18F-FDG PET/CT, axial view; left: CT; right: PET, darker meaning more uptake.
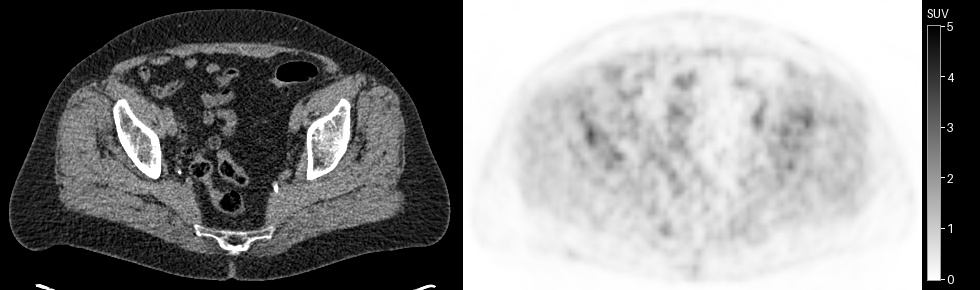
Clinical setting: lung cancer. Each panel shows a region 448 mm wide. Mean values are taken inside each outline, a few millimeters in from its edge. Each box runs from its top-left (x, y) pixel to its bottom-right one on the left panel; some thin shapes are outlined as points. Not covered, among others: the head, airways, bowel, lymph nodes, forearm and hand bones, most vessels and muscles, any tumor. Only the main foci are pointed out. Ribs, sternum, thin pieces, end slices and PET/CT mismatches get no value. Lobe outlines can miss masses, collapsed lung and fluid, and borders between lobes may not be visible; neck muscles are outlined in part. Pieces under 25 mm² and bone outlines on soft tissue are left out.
The slice passes through the pelvis.
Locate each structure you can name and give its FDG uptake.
[{"structure": "left external iliac artery", "location": "(294, 100) to (302, 110)"}, {"structure": "right external iliac artery", "location": "(163, 106) to (173, 118)"}, {"structure": "left external iliac vein", "location": "(289, 109) to (300, 130)"}, {"structure": "right external iliac vein", "location": "(168, 117) to (177, 134)"}, {"structure": "left gluteus maximus", "location": "(275, 180) to (399, 247)", "uptake": "SUVmean 0.8"}, {"structure": "right gluteus maximus", "location": "outline (64, 175) (168, 209) (191, 229) (193, 245) (183, 247) (151, 231) (67, 205) (60, 191) (60, 180)", "uptake": "SUVmean 0.7"}, {"structure": "left gluteus medius", "location": "(329, 100) to (399, 194)", "uptake": "SUVmean 1.1"}, {"structure": "right gluteus medius", "location": "(58, 108) to (140, 190)", "uptake": "SUVmean 0.9"}, {"structure": "left gluteus minimus", "location": "outline (360, 99) (370, 102) (370, 131) (354, 161) (344, 170) (337, 171) (357, 130) (357, 103)", "uptake": "SUVmean 1.0"}, {"structure": "right gluteus minimus", "location": "outline (95, 100) (105, 103) (114, 138) (130, 157) (133, 167) (115, 159) (101, 142) (92, 111)", "uptake": "SUVmean 1.0"}, {"structure": "left iliopsoas", "location": "(304, 77) to (357, 119)", "uptake": "SUVmean 0.9"}, {"structure": "right iliopsoas", "location": "(107, 83) to (167, 133)", "uptake": "SUVmean 1.2"}, {"structure": "left ilium and acetabulum", "location": "(308, 99) to (350, 179)", "uptake": "SUVmean 1.7"}, {"structure": "right ilium", "location": "(114, 100) to (160, 178)", "uptake": "SUVmean 1.8"}, {"structure": "sacrum", "location": "(195, 225) to (273, 253)", "uptake": "SUVmean 0.7"}]